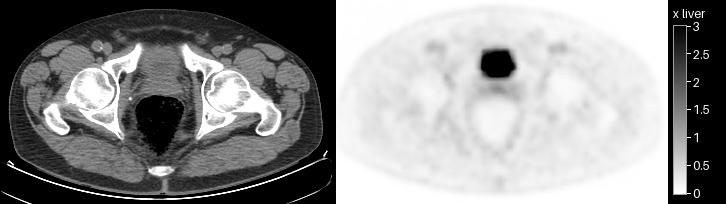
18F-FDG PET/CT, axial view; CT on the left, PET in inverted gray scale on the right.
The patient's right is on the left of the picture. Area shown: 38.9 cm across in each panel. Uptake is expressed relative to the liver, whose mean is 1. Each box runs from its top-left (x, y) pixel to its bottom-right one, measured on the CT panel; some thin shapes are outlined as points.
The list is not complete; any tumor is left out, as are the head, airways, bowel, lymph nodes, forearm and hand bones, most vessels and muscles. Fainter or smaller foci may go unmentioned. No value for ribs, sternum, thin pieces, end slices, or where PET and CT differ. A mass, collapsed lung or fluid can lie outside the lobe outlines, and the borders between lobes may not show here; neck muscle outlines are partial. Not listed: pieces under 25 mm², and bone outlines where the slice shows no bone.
The slice passes through the pelvis.
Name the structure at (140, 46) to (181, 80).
Urinary bladder, peak above 3 times the liver's mean, the top of the scale.
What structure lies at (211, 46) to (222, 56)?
Left femoral vein.
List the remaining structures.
Right gluteus medius: (29, 98) to (44, 121)
Left iliopsoas: (234, 49) to (266, 87); mean uptake 0.3 times the liver's
Right hip bone around the acetabulum: outline (138, 44) (141, 51) (135, 68) (118, 80) (116, 120) (121, 132) (118, 137) (102, 125) (89, 120) (82, 111) (85, 108) (101, 106) (109, 95) (113, 78) (102, 66) (108, 61) (130, 54); mean uptake 0.5 times the liver's
Right femoral artery: (92, 41) to (102, 51)
Left femoral artery: (222, 44) to (231, 54)
Right gluteus maximus: (43, 133) to (140, 180); mean uptake 0.3 times the liver's
Coccyx or lowest sacrum: (150, 166) to (171, 175)
Left femur: (206, 69) to (280, 135); mean uptake 0.1 times the liver's
Left hip bone around the acetabulum: outline (183, 45) (195, 55) (222, 66) (222, 73) (209, 77) (209, 94) (217, 107) (234, 116) (228, 124) (215, 128) (200, 138) (196, 137) (203, 120) (203, 81) (200, 74) (187, 67) (182, 54); mean uptake 0.4 times the liver's
Right femur: (65, 68) to (113, 110) and (45, 103) to (68, 133); mean uptake 0.2 times the liver's
Left gluteus maximus: (183, 128) to (295, 176); mean uptake 0.2 times the liver's
Right femoral vein: (102, 43) to (111, 54)
Right iliopsoas: (59, 46) to (93, 63); mean uptake 0.3 times the liver's